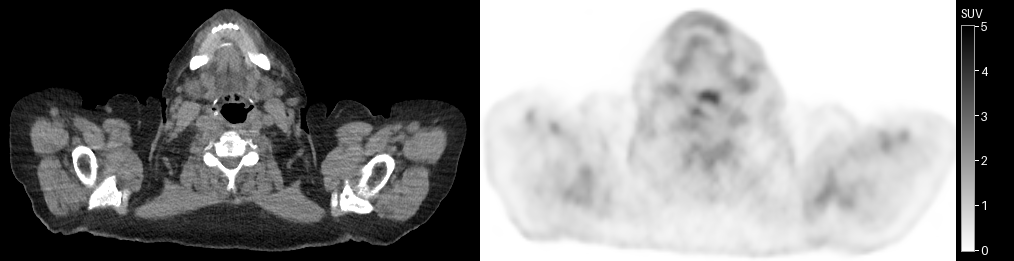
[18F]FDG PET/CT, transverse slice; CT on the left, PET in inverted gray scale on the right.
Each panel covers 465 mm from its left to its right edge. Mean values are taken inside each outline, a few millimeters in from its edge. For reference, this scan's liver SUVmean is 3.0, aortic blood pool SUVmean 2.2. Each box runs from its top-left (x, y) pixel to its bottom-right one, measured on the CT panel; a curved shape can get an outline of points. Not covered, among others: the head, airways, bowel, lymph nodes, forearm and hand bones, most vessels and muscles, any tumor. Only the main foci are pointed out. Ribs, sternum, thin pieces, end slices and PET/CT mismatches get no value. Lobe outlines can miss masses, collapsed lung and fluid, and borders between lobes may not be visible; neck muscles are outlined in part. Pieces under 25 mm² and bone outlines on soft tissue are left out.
Level of the middle cervical spine.
Left paraspinal muscles (part), (240, 171) to (261, 195), mean SUV 0.8. Right paraspinal muscles (part) at (199, 177) to (219, 194). The left clavicle is at (332, 197) to (336, 205). Left humerus, (352, 154) to (394, 200), mean SUV 1.0. The right humerus is at (72, 145) to (100, 188), mean SUV 0.9. Left scapula, (340, 183) to (370, 212), mean SUV 1.5. Right scapula, (90, 178) to (120, 207), mean SUV 1.5. Cervical vertebrae (parts of two levels), (206, 135) to (255, 154) and outline (251, 152) (256, 155) (256, 161) (243, 163) (239, 167) (229, 189) (230, 180) (227, 174) (218, 165) (210, 165) (204, 159) (208, 153) (223, 167) (232, 170) (236, 169) (243, 158), mean SUV 1.6.